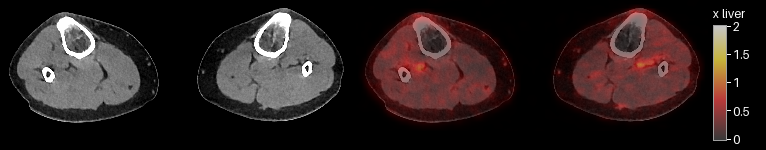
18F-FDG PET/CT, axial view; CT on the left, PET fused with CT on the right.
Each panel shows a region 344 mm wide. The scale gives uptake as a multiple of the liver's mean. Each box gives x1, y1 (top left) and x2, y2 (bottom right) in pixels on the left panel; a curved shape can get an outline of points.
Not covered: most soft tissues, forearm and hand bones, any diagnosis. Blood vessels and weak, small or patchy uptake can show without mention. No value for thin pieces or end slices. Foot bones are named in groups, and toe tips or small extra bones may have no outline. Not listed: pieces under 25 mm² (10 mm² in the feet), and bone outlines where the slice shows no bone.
Lower legs.
[{"structure": "left fibula", "location": "x1=302 y1=61 x2=312 y2=75"}, {"structure": "right fibula", "location": "x1=42 y1=67 x2=54 y2=82"}, {"structure": "left tibia", "location": "x1=254 y1=12 x2=290 y2=57", "uptake": "mean uptake 0.1 times the liver's"}, {"structure": "right tibia", "location": "x1=58 y1=17 x2=95 y2=59", "uptake": "mean uptake 0.1 times the liver's"}]